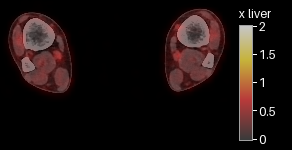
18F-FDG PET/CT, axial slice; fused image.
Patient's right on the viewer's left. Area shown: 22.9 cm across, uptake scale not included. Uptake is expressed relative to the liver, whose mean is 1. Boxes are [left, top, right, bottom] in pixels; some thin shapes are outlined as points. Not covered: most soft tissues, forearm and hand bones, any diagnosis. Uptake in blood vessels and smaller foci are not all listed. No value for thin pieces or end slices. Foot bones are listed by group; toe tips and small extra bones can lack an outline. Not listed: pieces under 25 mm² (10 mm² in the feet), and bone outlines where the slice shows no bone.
The slice passes through the lower legs.
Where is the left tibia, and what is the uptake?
At [178, 15, 210, 48]; mean uptake 0.1 times the liver's.
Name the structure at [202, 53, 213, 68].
Left fibula.
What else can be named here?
Right fibula: [21, 57, 34, 71]
Right tibia: [22, 18, 54, 49]; mean uptake 0.1 times the liver's